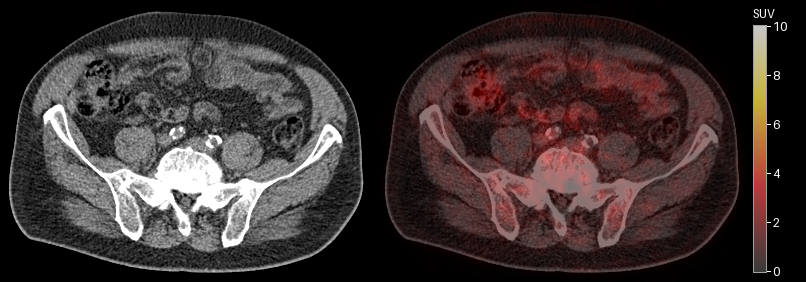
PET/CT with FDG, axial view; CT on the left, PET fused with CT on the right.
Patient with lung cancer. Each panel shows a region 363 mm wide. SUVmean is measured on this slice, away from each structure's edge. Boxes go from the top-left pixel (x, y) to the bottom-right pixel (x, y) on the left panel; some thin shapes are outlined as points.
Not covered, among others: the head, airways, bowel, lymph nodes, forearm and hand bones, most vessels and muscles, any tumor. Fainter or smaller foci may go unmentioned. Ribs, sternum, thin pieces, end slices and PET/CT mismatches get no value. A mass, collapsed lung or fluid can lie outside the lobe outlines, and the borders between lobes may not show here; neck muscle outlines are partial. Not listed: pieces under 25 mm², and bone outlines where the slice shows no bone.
The slice passes through the pelvis.
| Structure | Location | Uptake |
|---|---|---|
| left iliac artery | (206, 135) to (222, 147) | - |
| right iliac artery | (169, 127) to (183, 138) | - |
| left iliac vein | (189, 138) to (212, 154) | - |
| right iliac vein | (157, 133) to (171, 146) | - |
| left paraspinal muscles | (192, 216) to (219, 249) | mean SUV 0.9 |
| right paraspinal muscles | (146, 213) to (179, 246) | mean SUV 0.7 |
| left gluteus maximus | (250, 210) to (302, 240) | mean SUV 0.7 |
| right gluteus maximus | (60, 196) to (114, 235) | mean SUV 0.7 |
| left gluteus medius | outline (330, 148) (337, 150) (336, 167) (319, 194) (268, 218) (255, 215) (258, 204) (273, 185) (296, 178) (313, 167) | mean SUV 0.8 |
| right gluteus medius | outline (47, 133) (59, 141) (76, 164) (109, 190) (114, 201) (109, 211) (70, 191) (50, 175) (43, 149) | mean SUV 0.8 |
| left iliopsoas muscle | (223, 133) to (317, 178) | mean SUV 0.8 |
| right iliopsoas muscle | (75, 128) to (152, 169) | mean SUV 0.8 |
| left iliac bone | outline (326, 124) (336, 128) (340, 141) (335, 140) (316, 160) (293, 175) (273, 181) (264, 188) (249, 213) (248, 228) (242, 240) (224, 246) (221, 236) (226, 229) (229, 210) (246, 191) (247, 181) (265, 182) (294, 170) (314, 151) | mean SUV 1.3 |
| right iliac bone | outline (56, 104) (62, 104) (72, 138) (93, 164) (107, 173) (125, 168) (123, 183) (136, 201) (142, 222) (142, 234) (137, 240) (124, 234) (116, 221) (115, 198) (106, 179) (73, 151) (55, 131) (51, 121) (44, 123) (44, 113) | mean SUV 1.4 |
| sacrum | outline (127, 170) (146, 178) (219, 179) (224, 184) (236, 184) (245, 179) (248, 184) (243, 194) (233, 195) (220, 208) (200, 206) (194, 212) (193, 205) (197, 203) (200, 192) (170, 189) (180, 211) (188, 215) (189, 231) (183, 234) (171, 203) (152, 206) (139, 192) (127, 188) (124, 183) | mean SUV 1.3 |
| vertebra | (157, 147) to (219, 180) | mean SUV 1.9 |